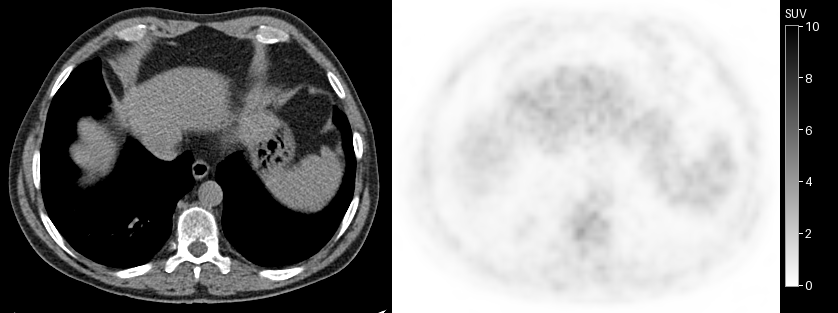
PET/CT with FDG, transverse slice; CT on the left, PET in inverted gray scale on the right.
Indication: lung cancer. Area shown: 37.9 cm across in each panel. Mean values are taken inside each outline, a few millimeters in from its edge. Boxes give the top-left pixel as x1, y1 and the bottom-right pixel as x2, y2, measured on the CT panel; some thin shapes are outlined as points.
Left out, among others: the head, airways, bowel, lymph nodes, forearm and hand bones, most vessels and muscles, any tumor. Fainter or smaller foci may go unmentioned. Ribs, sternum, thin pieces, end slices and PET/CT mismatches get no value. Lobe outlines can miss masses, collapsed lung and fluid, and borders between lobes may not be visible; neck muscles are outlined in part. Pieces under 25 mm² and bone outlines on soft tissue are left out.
Lower chest and upper abdomen.
Outlined structures:
Liver: x1=115 y1=68 x2=231 y2=136 and x1=72 y1=120 x2=114 y2=171 and x1=240 y1=114 x2=256 y2=142; SUVmean 2.0
Left lower lobe: outline 334,108 347,118 353,144 353,193 347,210 330,239 316,253 293,264 255,264 243,256 224,233 221,220 224,192 215,177 218,164 234,152 240,152 272,200 297,214 317,214 337,196 346,173 343,135 334,122; SUVmean 0.4
Right lower lobe: x1=41 y1=106 x2=193 y2=267; SUVmean 0.5
Right middle lobe: x1=47 y1=58 x2=108 y2=119; SUVmean 0.2
Spleen: x1=266 y1=148 x2=340 y2=208; SUVmean 1.6
Stomach: x1=246 y1=114 x2=294 y2=176; SUVmean 1.5
Aorta: x1=198 y1=180 x2=222 y2=207; SUVmean 1.3
Inferior vena cava: x1=141 y1=132 x2=180 y2=160; SUVmean 1.4
Left deep back muscles: x1=201 y1=266 x2=257 y2=291; SUVmean 1.1
Right deep back muscles: x1=143 y1=266 x2=193 y2=290; SUVmean 1.0
Vertebrae (parts of two levels): x1=166 y1=208 x2=230 y2=273 and x1=194 y1=266 x2=199 y2=276; SUVmean 2.2
Right ribs: x1=50 y1=66 x2=71 y2=96 and x1=34 y1=152 x2=39 y2=188 and x1=41 y1=215 x2=74 y2=256 and x1=117 y1=265 x2=151 y2=277
Left ribs: x1=328 y1=72 x2=343 y2=97 and x1=354 y1=134 x2=360 y2=157 and x1=337 y1=198 x2=357 y2=239 and x1=260 y1=268 x2=300 y2=279